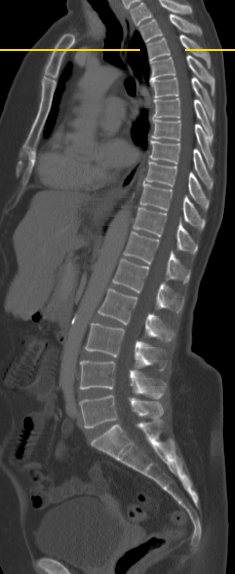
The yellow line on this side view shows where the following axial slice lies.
The line crosses the T3 vertebral body.
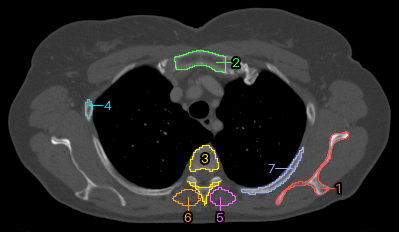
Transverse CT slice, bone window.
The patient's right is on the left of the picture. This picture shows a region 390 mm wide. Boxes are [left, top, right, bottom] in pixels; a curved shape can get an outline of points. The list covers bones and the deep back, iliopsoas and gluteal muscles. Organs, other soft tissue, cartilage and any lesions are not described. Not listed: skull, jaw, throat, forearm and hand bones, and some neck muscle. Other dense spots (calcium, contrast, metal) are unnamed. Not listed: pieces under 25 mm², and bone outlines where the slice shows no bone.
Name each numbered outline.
1: left scapula
2: sternum
3: T3 vertebra
4: right 3rd rib
5: left deep back muscles
6: right deep back muscles
7: left 4th rib
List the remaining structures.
Part of T4: [187, 176, 197, 181] and [210, 176, 220, 181]
Left 1st rib: [244, 68, 257, 83]
Left 2nd rib: [265, 62, 288, 81]
Left 3rd rib: [307, 101, 314, 121]
Right 2nd rib: [113, 62, 135, 80]
Right 4th rib: outline 93,135 103,150 112,174 127,186 145,190 174,187 168,194 149,195 138,194 122,185 102,163 93,143
Right scapula: outline 52,137 68,139 74,160 84,173 93,182 115,189 124,199 124,204 115,192 103,187 94,188 87,198 78,196 76,192 86,186 86,180 73,163 69,150 62,144 53,144